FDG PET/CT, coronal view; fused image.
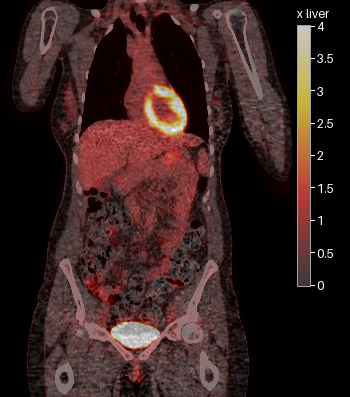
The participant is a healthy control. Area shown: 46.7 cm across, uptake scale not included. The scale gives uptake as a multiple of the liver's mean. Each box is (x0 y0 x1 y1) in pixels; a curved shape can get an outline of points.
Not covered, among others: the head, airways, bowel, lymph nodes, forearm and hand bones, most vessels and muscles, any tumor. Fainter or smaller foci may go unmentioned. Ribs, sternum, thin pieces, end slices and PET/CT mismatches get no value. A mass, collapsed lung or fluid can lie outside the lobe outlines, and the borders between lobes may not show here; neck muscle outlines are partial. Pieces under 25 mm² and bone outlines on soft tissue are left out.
The plane lies in the front part of the trunk.
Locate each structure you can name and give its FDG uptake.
[{"structure": "urinary bladder", "location": "(113 333 154 346)", "uptake": "peak above 4 times the liver's mean, the top of the scale"}, {"structure": "gallbladder", "location": "(94 179 109 192)", "uptake": "mean uptake 0.7 times the liver's"}, {"structure": "liver", "location": "(78 122 190 191)", "uptake": "mean uptake on this slice 1.0 times the whole liver's mean"}, {"structure": "left lower lobe", "location": "(196 133 207 143)"}, {"structure": "right lower lobe", "location": "(82 129 84 132)"}, {"structure": "right middle lobe", "location": "(82 85 126 128)", "uptake": "mean uptake 0.2 times the liver's"}, {"structure": "left upper lobe", "location": "(151 16 207 135)", "uptake": "mean uptake 0.1 times the liver's"}, {"structure": "right upper lobe", "location": "(88 22 131 85)", "uptake": "mean uptake 0.2 times the liver's"}, {"structure": "pancreas", "location": "(125 160 167 187)", "uptake": "mean uptake 0.8 times the liver's"}, {"structure": "spleen", "location": "(198 151 206 175)", "uptake": "mean uptake 0.8 times the liver's"}, {"structure": "stomach", "location": "(166 145 189 179) and (115 185 128 195)", "uptake": "mean uptake 1.0 times the liver's"}, {"structure": "myocardium", "location": "outline 159,91 171,91 181,98 186,111 186,121 182,128 168,131 153,124 149,118 147,101 156,118 166,127 176,127 182,124 182,108 176,98 171,94 163,94", "uptake": "mean uptake 4.0 times the liver's"}, {"structure": "right atrium", "location": "(123 82 145 115)", "uptake": "mean uptake 0.8 times the liver's"}, {"structure": "left ventricle", "location": "(148 91 181 126)", "uptake": "mean uptake 1.8 times the liver's"}, {"structure": "right ventricle", "location": "(135 103 155 126)", "uptake": "mean uptake 1.2 times the liver's"}, {"structure": "aorta", "location": "(132 47 154 96) and (144 208 154 233)", "uptake": "mean uptake 0.8 times the liver's"}, {"structure": "left external iliac artery", "location": "(168 300 171 307)"}, {"structure": "right external iliac artery", "location": "(101 302 104 308)"}, {"structure": "left external iliac or femoral vein", "location": "(165 306 172 318)"}, {"structure": "right external iliac or femoral vein", "location": "(101 309 106 321)"}, {"structure": "pulmonary artery", "location": "(148 62 164 81)", "uptake": "mean uptake 0.8 times the liver's"}, {"structure": "left gluteus medius", "location": "(207 272 223 329)", "uptake": "mean uptake 0.2 times the liver's"}, {"structure": "right gluteus medius", "location": "(45 272 61 333)", "uptake": "mean uptake 0.3 times the liver's"}, {"structure": "left gluteus minimus", "location": "(199 284 214 330)", "uptake": "mean uptake 0.2 times the liver's"}, {"structure": "right gluteus minimus", "location": "(62 277 73 318)", "uptake": "mean uptake 0.3 times the liver's"}, {"structure": "left iliopsoas", "location": "outline 202,268 200,282 188,300 185,310 179,315 174,315 172,302 175,294 189,286 196,279 and (194 353 197 359)", "uptake": "mean uptake 0.3 times the liver's"}, {"structure": "right iliopsoas", "location": "(74 277 99 321) and (71 343 84 359)", "uptake": "mean uptake 0.3 times the liver's"}, {"structure": "left hip bone", "location": "outline 208,259 214,261 216,269 207,277 202,287 195,306 197,320 185,321 179,328 179,339 174,340 163,336 151,350 148,358 139,359 140,353 162,334 168,324 186,312 190,300 201,282", "uptake": "mean uptake 0.5 times the liver's"}, {"structure": "right hip bone", "location": "outline 64,258 67,258 70,264 73,280 84,309 84,320 94,322 99,327 103,327 116,343 130,353 132,358 124,359 108,339 101,340 90,337 88,330 76,318 76,300 69,281 60,267 60,262", "uptake": "mean uptake 0.5 times the liver's"}, {"structure": "left clavicle", "location": "(190 4 197 11)"}, {"structure": "right clavicle", "location": "(91 9 98 17)"}, {"structure": "left femur", "location": "(199 352 217 390) and (182 322 202 343)", "uptake": "mean uptake 0.3 times the liver's"}, {"structure": "right femur", "location": "(55 362 72 393) and (76 327 83 336)", "uptake": "mean uptake 0.2 times the liver's"}, {"structure": "left humerus", "location": "outline 230,9 242,10 245,15 245,39 261,89 261,99 257,96 251,83 227,25 225,15", "uptake": "mean uptake 0.2 times the liver's"}, {"structure": "right humerus", "location": "(40 7 56 53)", "uptake": "mean uptake 0.2 times the liver's"}, {"structure": "left scapula", "location": "(213 10 220 18)"}, {"structure": "right ribs", "location": "(105 25 112 34) and (93 45 96 52) and (86 70 87 78) and (81 92 84 102) and (78 116 80 124) and (76 133 77 141) and (73 154 76 162) and (76 182 80 192)"}, {"structure": "left ribs", "location": "(171 15 179 24) and (190 35 193 41) and (201 60 204 66) and (204 82 207 90) and (207 105 209 113) and (208 127 211 134) and (210 145 212 153) and (210 167 212 175) and (203 190 209 201)"}]
On PET there is increased uptake at (110 321 159 348), in or next to the urinary bladder (peak above 4 times the liver's mean, the top of the scale). The bladder's uptake reaches beyond its CT outline.